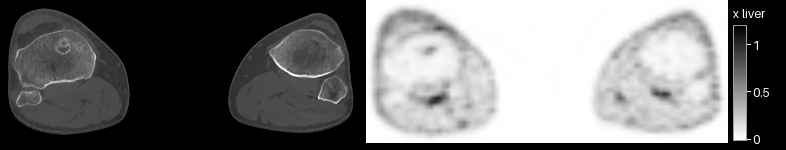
[18F]FDG PET/CT, axial view (bone window); CT on the left, PET in inverted gray scale on the right.
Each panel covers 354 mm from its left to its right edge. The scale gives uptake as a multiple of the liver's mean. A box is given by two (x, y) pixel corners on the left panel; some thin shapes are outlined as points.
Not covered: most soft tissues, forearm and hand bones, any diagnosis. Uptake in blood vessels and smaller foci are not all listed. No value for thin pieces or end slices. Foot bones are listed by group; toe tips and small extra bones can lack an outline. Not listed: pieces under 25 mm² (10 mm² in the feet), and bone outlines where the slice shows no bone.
Level of the knees.
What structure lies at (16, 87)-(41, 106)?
Right fibula, mean uptake 0.1 times the liver's.
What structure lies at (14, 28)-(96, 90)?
Right tibia, mean uptake 0.1 times the liver's.
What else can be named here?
Left tibia: (269, 28)-(344, 78); mean uptake 0.1 times the liver's
Left fibula: (319, 76)-(347, 103); mean uptake 0.1 times the liver's